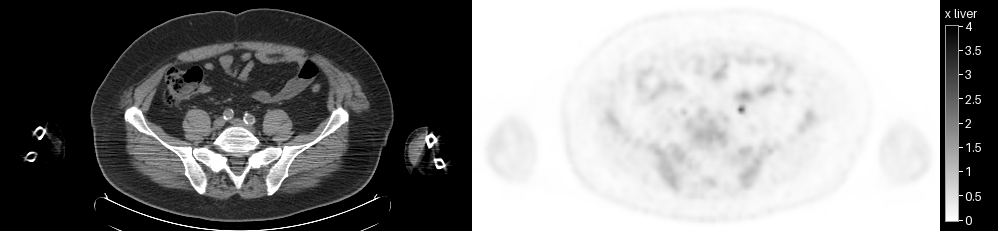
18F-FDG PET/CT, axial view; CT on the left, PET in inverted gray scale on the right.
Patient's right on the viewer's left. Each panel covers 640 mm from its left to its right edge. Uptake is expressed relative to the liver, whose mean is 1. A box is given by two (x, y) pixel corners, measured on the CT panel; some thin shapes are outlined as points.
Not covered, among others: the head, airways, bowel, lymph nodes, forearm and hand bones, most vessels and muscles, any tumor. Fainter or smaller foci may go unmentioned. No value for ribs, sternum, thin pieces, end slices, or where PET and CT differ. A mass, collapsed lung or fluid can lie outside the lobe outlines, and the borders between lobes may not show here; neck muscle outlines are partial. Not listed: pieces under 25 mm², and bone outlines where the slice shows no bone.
Pelvis.
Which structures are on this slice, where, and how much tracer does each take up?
Structures:
- Left iliac artery: (243, 113)-(255, 124)
- Right iliac artery: (223, 108)-(233, 119)
- Left iliac vein: (231, 118)-(253, 131)
- Right common iliac vein: (213, 117)-(224, 128)
- Left deep back muscles: (242, 173)-(264, 197); mean uptake 0.3 times the liver's
- Right deep back muscles: (208, 173)-(233, 197); mean uptake 0.4 times the liver's
- Left gluteus maximus: (287, 165)-(336, 188); mean uptake 0.2 times the liver's
- Right gluteus maximus: outline (136, 163) (180, 178) (186, 183) (186, 187) (177, 188) (159, 182) (138, 169); mean uptake 0.2 times the liver's
- Left gluteus medius: (291, 126)-(346, 173); mean uptake 0.2 times the liver's
- Right gluteus medius: (126, 127)-(183, 173); mean uptake 0.3 times the liver's
- Left psoas: (262, 110)-(290, 140); mean uptake 0.3 times the liver's
- Left iliacus: outline (327, 117) (328, 120) (321, 132) (312, 139) (292, 145) (287, 143) (295, 137) (309, 132)
- Right psoas: (184, 110)-(210, 140); mean uptake 0.4 times the liver's
- Right iliacus: outline (152, 125) (174, 138) (186, 141) (187, 144) (179, 145) (166, 141) (152, 129)
- Left ilium: outline (339, 108) (347, 114) (347, 120) (334, 131) (299, 152) (289, 164) (287, 175) (277, 189) (268, 194) (267, 176) (281, 158) (284, 148) (305, 145) (316, 139) (326, 127) (333, 112); mean uptake 0.8 times the liver's
- Right ilium: outline (132, 107) (136, 107) (141, 112) (146, 125) (165, 142) (174, 147) (190, 148) (191, 156) (205, 177) (203, 193) (199, 193) (192, 185) (185, 173) (186, 169) (182, 160) (175, 152) (153, 136) (138, 130) (125, 119) (126, 111); mean uptake 0.8 times the liver's
- Sacrum: outline (201, 148) (223, 157) (227, 168) (237, 177) (246, 170) (249, 159) (254, 154) (267, 148) (279, 148) (281, 152) (278, 157) (266, 164) (258, 167) (251, 165) (237, 186) (225, 167) (213, 169) (196, 159) (193, 151); mean uptake 0.8 times the liver's
- Vertebra: (215, 127)-(258, 151); mean uptake 1.0 times the liver's